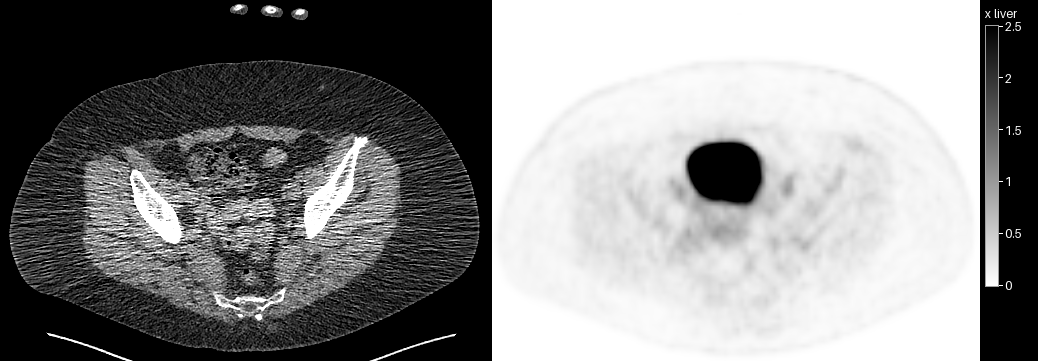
PET/CT with FDG, transverse slice; CT on the left, PET in inverted gray scale on the right.
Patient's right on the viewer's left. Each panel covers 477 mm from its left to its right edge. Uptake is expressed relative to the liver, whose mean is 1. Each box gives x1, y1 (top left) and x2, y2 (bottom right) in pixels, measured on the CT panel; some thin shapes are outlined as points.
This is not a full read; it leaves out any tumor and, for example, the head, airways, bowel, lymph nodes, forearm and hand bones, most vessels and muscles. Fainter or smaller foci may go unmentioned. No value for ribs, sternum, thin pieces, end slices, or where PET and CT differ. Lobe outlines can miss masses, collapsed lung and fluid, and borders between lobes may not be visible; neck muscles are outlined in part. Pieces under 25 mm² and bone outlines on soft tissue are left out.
The slice passes through the pelvis.
[{"structure": "left external iliac artery", "location": "x1=294 y1=172 x2=301 y2=181"}, {"structure": "right external iliac artery", "location": "x1=180 y1=179 x2=189 y2=187"}, {"structure": "left external iliac vein", "location": "x1=287 y1=181 x2=299 y2=198"}, {"structure": "right external iliac vein", "location": "x1=184 y1=188 x2=198 y2=204"}, {"structure": "left gluteus maximus", "location": "outline 382,225 389,225 389,237 380,252 361,271 299,308 288,306 285,299 294,282 309,273 325,256", "uptake": "about 0.2 x liver"}, {"structure": "right gluteus maximus", "location": "outline 88,228 95,228 114,241 124,242 143,255 186,273 212,296 215,311 199,314 166,295 122,280 100,268 85,244", "uptake": "about 0.2 x liver"}, {"structure": "left gluteus medius", "location": "outline 381,155 392,162 396,172 392,211 381,220 328,243 334,225 370,192 374,168", "uptake": "about 0.3 x liver"}, {"structure": "right gluteus medius", "location": "x1=85 y1=165 x2=129 y2=235", "uptake": "about 0.3 x liver"}, {"structure": "left gluteus minimus", "location": "x1=342 y1=148 x2=378 y2=209", "uptake": "about 0.2 x liver"}, {"structure": "right gluteus minimus", "location": "outline 114,165 119,165 126,173 130,201 152,232 134,223 117,203 111,183", "uptake": "about 0.3 x liver"}, {"structure": "left iliopsoas muscle", "location": "x1=300 y1=139 x2=350 y2=194", "uptake": "about 0.2 x liver"}, {"structure": "right iliopsoas muscle", "location": "outline 131,152 141,155 179,184 179,201 173,206 154,189 131,163 128,158", "uptake": "about 0.3 x liver"}, {"structure": "left iliac bone", "location": "outline 355,138 365,138 366,142 356,155 351,189 319,232 306,243 305,204 327,182 350,151", "uptake": "about 0.4 x liver"}, {"structure": "right iliac bone", "location": "x1=130 y1=170 x2=181 y2=244", "uptake": "about 0.4 x liver"}, {"structure": "sacrum", "location": "outline 283,288 283,298 270,303 260,318 256,317 251,305 246,305 239,316 232,307 218,304 214,295 216,293 231,301 248,296 268,299", "uptake": "about 0.3 x liver"}]
Further areas of uptake in the abdomen or pelvis: x1=195 y1=142 x2=268 y2=203; peak above the display maximum of 2.5 x liver.